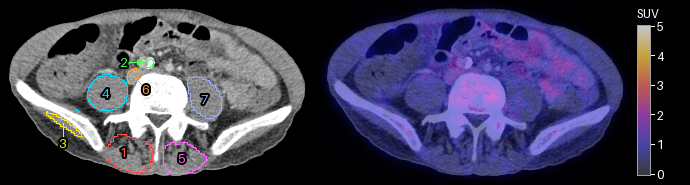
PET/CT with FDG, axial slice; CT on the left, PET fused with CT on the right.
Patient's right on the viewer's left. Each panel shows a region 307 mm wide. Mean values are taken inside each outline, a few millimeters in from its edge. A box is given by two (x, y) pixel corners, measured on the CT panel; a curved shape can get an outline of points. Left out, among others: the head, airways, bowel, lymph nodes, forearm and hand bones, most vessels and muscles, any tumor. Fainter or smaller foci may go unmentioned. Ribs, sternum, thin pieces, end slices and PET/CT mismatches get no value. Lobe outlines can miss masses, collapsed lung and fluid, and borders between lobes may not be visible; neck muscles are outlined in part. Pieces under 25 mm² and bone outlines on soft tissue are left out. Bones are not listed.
Lower abdomen, at the iliac crests.
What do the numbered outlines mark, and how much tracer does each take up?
1: right paraspinal muscles, mean SUV 0.6
2: right common iliac artery
3: right gluteus medius
4: right psoas muscle, mean SUV 0.8
5: left paraspinal muscles, mean SUV 0.7
6: right common iliac vein
7: left psoas muscle, mean SUV 0.8
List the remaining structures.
Left common iliac artery: (165, 62)-(173, 70)
Left common iliac vein: (151, 68)-(159, 72)